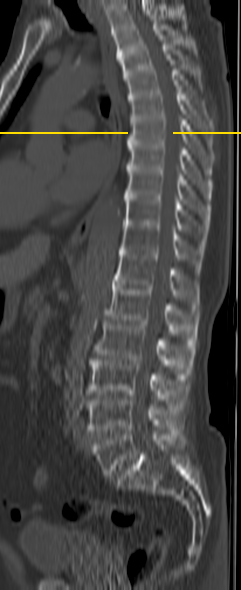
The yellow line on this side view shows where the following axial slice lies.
The line crosses the T7 vertebral body.
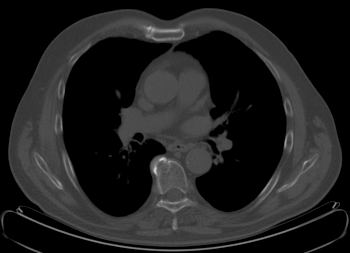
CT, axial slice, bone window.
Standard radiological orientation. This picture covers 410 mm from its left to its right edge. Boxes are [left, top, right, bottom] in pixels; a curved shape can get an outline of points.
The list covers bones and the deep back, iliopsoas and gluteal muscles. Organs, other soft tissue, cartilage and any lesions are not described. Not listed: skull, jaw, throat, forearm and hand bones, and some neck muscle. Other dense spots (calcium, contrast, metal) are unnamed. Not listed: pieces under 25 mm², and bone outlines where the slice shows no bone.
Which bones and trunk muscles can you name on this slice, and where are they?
Anatomy:
Part of T6: [173, 218, 176, 229]
T7: [154, 158, 187, 193] and [156, 199, 195, 212]
Left rib 4: [259, 54, 279, 79]
Left rib 5: [284, 100, 292, 116]
Left rib 6: [284, 132, 292, 152]
Left rib 7: outline 275,175 278,175 278,178 274,186 261,202 256,205 259,194
Right rib 4: [69, 47, 87, 64]
Right rib 5: [58, 82, 63, 98]
Right rib 6: [55, 116, 62, 134]
Right rib 7: [63, 154, 77, 190]
Sternum: [148, 27, 183, 41]
Left scapula: outline 314,155 316,156 314,163 303,172 291,186 277,191 283,185 292,182 300,172 303,163
Right scapula: outline 35,154 38,154 42,158 49,172 62,185 62,189 58,188 40,168 35,160
Left paraspinal muscles: [180, 209, 210, 225]
Right paraspinal muscles: [140, 210, 170, 228]